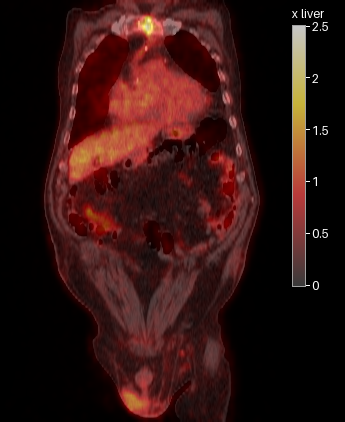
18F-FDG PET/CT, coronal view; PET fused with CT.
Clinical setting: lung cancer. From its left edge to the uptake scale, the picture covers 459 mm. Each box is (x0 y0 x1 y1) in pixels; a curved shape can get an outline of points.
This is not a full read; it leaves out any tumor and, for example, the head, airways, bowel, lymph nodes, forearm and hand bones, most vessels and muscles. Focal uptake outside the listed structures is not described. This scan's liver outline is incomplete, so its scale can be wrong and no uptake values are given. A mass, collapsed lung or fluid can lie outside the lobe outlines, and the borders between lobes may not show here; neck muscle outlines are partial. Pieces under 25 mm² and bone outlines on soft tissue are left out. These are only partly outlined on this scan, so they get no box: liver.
The plane lies in the front part of the trunk.
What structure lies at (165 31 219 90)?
Left upper lobe.
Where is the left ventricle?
At (159 78 198 115).
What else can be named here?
Stomach: (123 144 151 168) and (161 125 193 140)
Right atrium: (108 78 130 124)
Right ventricle: (129 63 165 124)
Left ribs: (174 22 179 30) and (191 31 197 37) and (212 53 216 62) and (218 72 224 80) and (223 94 228 102) and (230 116 235 127) and (236 144 240 155)
Right upper lobe: (78 38 127 90)
Sternum: (124 16 162 33)
Myocardium: (145 72 205 121)
Right ribs: (86 50 93 55) and (76 66 82 71) and (72 84 77 93) and (70 106 74 118) and (64 134 69 143)
Right middle lobe: (70 78 115 146)